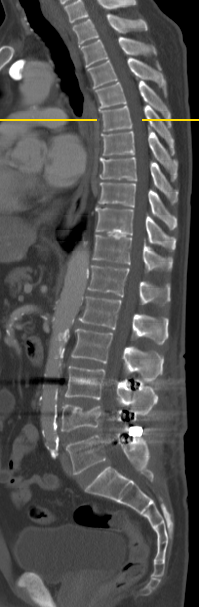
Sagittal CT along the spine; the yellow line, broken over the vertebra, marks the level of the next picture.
Level: T6.
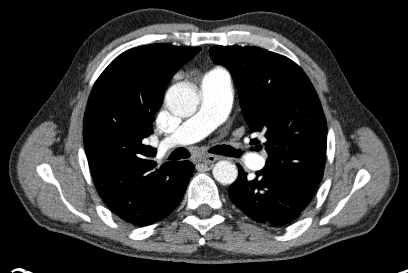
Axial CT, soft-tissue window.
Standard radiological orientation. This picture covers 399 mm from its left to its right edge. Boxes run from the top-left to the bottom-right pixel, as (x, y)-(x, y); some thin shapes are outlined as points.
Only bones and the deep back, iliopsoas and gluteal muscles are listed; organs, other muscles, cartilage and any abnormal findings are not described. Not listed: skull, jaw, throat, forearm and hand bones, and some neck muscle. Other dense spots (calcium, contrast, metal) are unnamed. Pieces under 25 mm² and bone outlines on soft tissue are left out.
On this slice:
T6 vertebra: (188, 174)-(220, 208) and (183, 217)-(223, 234)
Left 3rd rib: (269, 40)-(297, 63)
Left 4th rib: (328, 129)-(334, 162)
Left 5th rib: (317, 180)-(330, 207)
Left 6th rib: (275, 218)-(310, 240)
Right 3rd rib: outline (146, 34) (151, 35) (153, 40) (138, 43) (121, 51) (106, 64) (91, 83) (92, 77) (107, 55) (123, 44) (137, 40) (141, 36) (145, 37)
Right 4th rib: (78, 149)-(90, 183)
Right 5th rib: (97, 206)-(116, 227)
Right 6th rib: (131, 224)-(156, 239)
Sternum: (192, 33)-(226, 44)
Left scapula: outline (362, 169) (368, 173) (368, 180) (351, 193) (338, 212) (324, 223) (320, 223) (350, 193) (356, 176)
Right scapula: outline (41, 164) (49, 166) (66, 201) (75, 210) (86, 215) (89, 220) (70, 210) (63, 201) (58, 188) (41, 177) (37, 171)
Left deep back muscles: (209, 224)-(243, 243)
Right deep back muscles: (164, 226)-(197, 245)